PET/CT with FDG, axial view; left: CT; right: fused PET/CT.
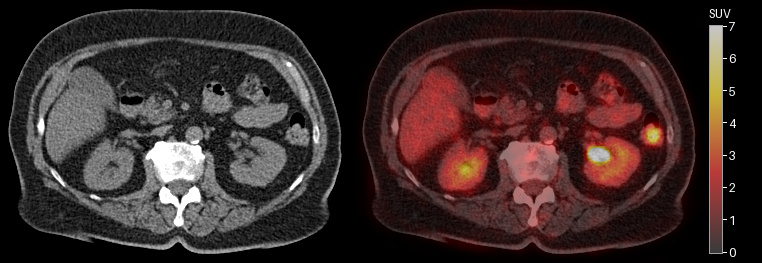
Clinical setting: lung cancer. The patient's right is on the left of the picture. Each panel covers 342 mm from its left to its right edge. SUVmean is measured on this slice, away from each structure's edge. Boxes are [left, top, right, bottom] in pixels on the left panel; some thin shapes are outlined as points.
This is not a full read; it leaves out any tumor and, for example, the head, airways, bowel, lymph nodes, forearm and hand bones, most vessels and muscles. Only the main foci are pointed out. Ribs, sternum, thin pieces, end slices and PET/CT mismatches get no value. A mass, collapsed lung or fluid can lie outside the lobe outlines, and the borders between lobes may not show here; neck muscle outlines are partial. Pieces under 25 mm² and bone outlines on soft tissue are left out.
The slice passes through the abdomen.
Structures:
- Gallbladder: [68, 67, 113, 104]; mean SUV 1.8
- Left kidney: [230, 136, 286, 186]; mean SUV 2.9
- Right kidney: [84, 139, 133, 189]; mean SUV 2.8
- Liver: [44, 87, 104, 161]; mean SUV 2.1
- Pancreas: [142, 96, 172, 123]; mean SUV 1.3
- Aorta: [185, 127, 203, 141]; mean SUV 1.5
- IVC: [151, 125, 167, 135]
- Left paraspinal muscles: [187, 196, 249, 234]; mean SUV 0.6
- Right paraspinal muscles: [107, 201, 172, 230]; mean SUV 0.6
- Left psoas muscle: [205, 154, 213, 184]
- Right psoas muscle: [144, 162, 153, 187]
- Vertebrae (parts of two levels): [148, 142, 204, 181] and [159, 187, 169, 203] and [190, 187, 200, 201] and [174, 193, 193, 224] and [165, 194, 177, 204]; mean SUV 1.3
- Right ribs: [37, 121, 43, 132] and [50, 168, 64, 186]
- Left ribs: [313, 125, 318, 141] and [290, 174, 303, 189]
Increased uptake in or close to the left kidney lies at [233, 146, 256, 164]; peak above the display maximum of SUV 7. Increased uptake in or close to the right kidney lies at [105, 164, 118, 176]; SUV up to 5.3 here.
There is increased uptake outside the named organs at [293, 129, 304, 142] (SUV up to 6.1 here).